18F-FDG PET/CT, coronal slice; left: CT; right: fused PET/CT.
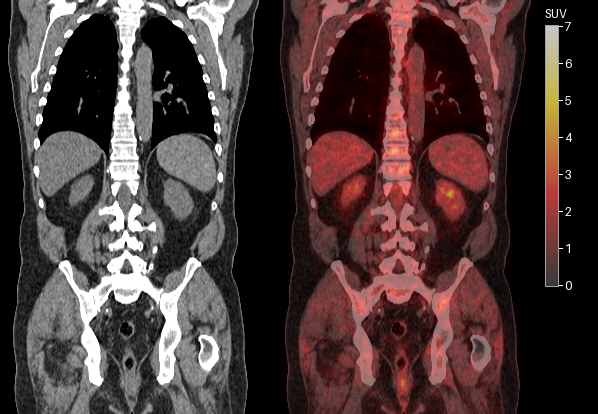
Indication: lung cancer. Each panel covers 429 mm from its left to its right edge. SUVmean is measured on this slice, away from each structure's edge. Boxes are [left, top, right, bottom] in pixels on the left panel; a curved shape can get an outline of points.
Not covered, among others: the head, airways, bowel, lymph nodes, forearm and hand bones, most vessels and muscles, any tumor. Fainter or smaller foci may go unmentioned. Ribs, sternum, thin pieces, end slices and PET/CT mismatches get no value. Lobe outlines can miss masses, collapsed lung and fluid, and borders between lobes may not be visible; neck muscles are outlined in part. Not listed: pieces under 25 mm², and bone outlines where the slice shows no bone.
The plane lies in the back part of the trunk.
Left kidney [164, 178, 193, 216]: SUVmean 2.4. Right kidney [68, 174, 92, 203]: SUVmean 2.6. Liver, [38, 131, 100, 196], SUVmean 1.9. The left lower lobe is at [151, 52, 215, 149], SUVmean 0.5. Right lower lobe, [38, 58, 117, 153], SUVmean 0.5. Left upper lobe [141, 17, 193, 61]: SUVmean 0.4. Right upper lobe, [60, 15, 117, 61], SUVmean 0.4. Spleen, [156, 135, 215, 192], SUVmean 1.7. The aorta is at [134, 47, 152, 141], SUVmean 1.4. Right deep back muscles: [98, 227, 114, 241] and [98, 247, 114, 259]. The left gluteus maximus is at [201, 390, 213, 411] and [223, 339, 225, 342]. The right gluteus maximus is at outline 33,339 41,339 39,355 41,356 43,368 51,378 53,385 70,386 72,388 72,396 61,413 46,413 45,411 42,382 32,364 31,343 and [33, 320, 35, 325], SUVmean 0.8. The left gluteus medius is at [185, 268, 225, 334], SUVmean 1.1. The right gluteus medius is at [34, 270, 72, 334], SUVmean 1.0. Left gluteus minimus at [183, 313, 192, 331] and [181, 296, 182, 301]. Left iliacus, [164, 270, 182, 287], SUVmean 0.9. The right iliacus is at [75, 272, 86, 286]. The left hip bone is at outline 190,257 196,259 199,265 194,268 193,273 175,300 175,323 180,336 172,350 174,356 172,376 166,383 160,383 157,379 160,374 159,341 165,323 164,313 160,308 160,298 162,292 170,292 183,280 187,260, SUVmean 1.5. The right ilium is at outline 62,260 69,262 77,286 87,292 89,290 92,296 96,314 86,323 81,316 79,298 59,267, SUVmean 1.7. Right hip bone, [82, 328, 102, 385], SUVmean 1.3. The sacrum is at [90, 274, 159, 310], SUVmean 1.5. Left clavicle: [176, 0, 191, 5]. Right clavicle: [77, 0, 83, 1]. The left femur is at [198, 333, 217, 372], SUVmean 0.6. Left humerus [209, 0, 233, 14]: SUVmean 0.7. Left scapula, outline 203,0 208,2 208,5 215,13 222,13 221,31 217,36 217,50 225,69 223,89 219,58 209,28 200,18 189,18 187,14 187,7 190,4 196,6, SUVmean 1.4. The right scapula is at outline 50,0 65,0 66,2 75,0 75,6 73,12 55,18 50,24 44,39 39,68 36,73 36,89 32,91 31,75 38,63 40,49 49,23 52,6, SUVmean 1.4. Vertebrae (parts of 17 levels), [118, 0, 141, 10] and [117, 13, 139, 27] and [120, 26, 135, 38] and [120, 39, 133, 53] and [121, 52, 131, 66] and [120, 67, 128, 81] and [118, 82, 128, 95] and [115, 97, 130, 110] and [113, 111, 131, 125] and [111, 126, 135, 141] and [110, 144, 137, 160] and [109, 163, 137, 179] and [128, 180, 137, 192] and [112, 182, 117, 194] and outline 115,200 117,207 123,215 122,228 119,229 115,228 115,219 117,217 114,213 99,213 104,206 108,208 and [128, 202, 141, 229] and [109, 221, 114, 229] and [134, 221, 141, 229] and [148, 223, 154, 229] and [115, 230, 137, 248] and [138, 242, 142, 250] and [109, 244, 112, 250] and [152, 247, 156, 252] and [111, 249, 139, 269] and [134, 260, 145, 273] and [107, 262, 112, 271] and [148, 262, 152, 269], SUVmean 2.3. Right ribs: [98, 0, 105, 5] and [115, 7, 117, 12] and [77, 15, 88, 21] and [64, 30, 72, 36] and [56, 47, 61, 55] and [49, 66, 55, 74] and [43, 82, 50, 91] and [38, 97, 45, 106] and [37, 114, 41, 125] and [34, 139, 39, 149] and [34, 167, 37, 175] and [38, 199, 42, 205]. Left ribs: [150, 4, 164, 12] and [141, 9, 143, 14] and [172, 21, 182, 27] and [188, 36, 194, 42] and [197, 54, 203, 63] and [202, 75, 208, 81] and [208, 92, 213, 98] and [211, 107, 217, 115] and [214, 124, 219, 134] and [215, 144, 220, 154] and [217, 172, 222, 181] and [211, 202, 215, 209].
On PET there is increased uptake at [175, 191, 179, 196], in or next to the left kidney (peak SUV 4.8 in this picture).